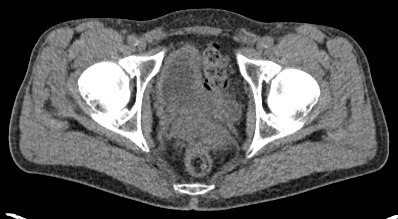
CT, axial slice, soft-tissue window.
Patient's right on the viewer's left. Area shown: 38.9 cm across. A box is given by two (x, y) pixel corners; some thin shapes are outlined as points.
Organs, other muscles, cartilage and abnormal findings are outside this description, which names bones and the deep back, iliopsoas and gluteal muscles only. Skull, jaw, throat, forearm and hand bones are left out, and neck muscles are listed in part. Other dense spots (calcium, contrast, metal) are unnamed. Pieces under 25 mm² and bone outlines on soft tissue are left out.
Pelvis.
| Structure | Location |
|---|---|
| left pelvic bone around the acetabulum | outline (236, 54) (279, 65) (279, 70) (264, 86) (264, 99) (275, 113) (302, 123) (294, 132) (266, 142) (251, 156) (247, 156) (247, 151) (255, 135) (255, 97) (252, 86) (241, 73) |
| right pelvic bone around the acetabulum | outline (161, 51) (165, 53) (162, 62) (146, 83) (140, 108) (140, 130) (146, 143) (144, 150) (126, 136) (99, 124) (95, 114) (117, 110) (135, 95) (136, 80) (116, 65) (119, 60) (129, 56) (154, 56) |
| coccyx or lowest sacrum | (178, 183)-(209, 193) |
| left femur | (268, 68)-(319, 121) |
| right femur | (78, 61)-(129, 114) |
| left gluteus maximus | (221, 130)-(371, 195) |
| right gluteus maximus | outline (30, 122) (49, 130) (97, 140) (137, 157) (162, 174) (168, 192) (156, 195) (85, 164) (32, 158) (24, 149) (24, 133) |
| left gluteus medius | (335, 120)-(351, 136) and (349, 91)-(357, 105) |
| right gluteus medius | (30, 63)-(57, 125) |
| left gluteus minimus | (320, 71)-(342, 124) |
| right gluteus minimus | (50, 82)-(80, 116) |
| left iliopsoas muscle | (270, 34)-(316, 64) |
| right iliopsoas muscle | (83, 25)-(125, 55) |